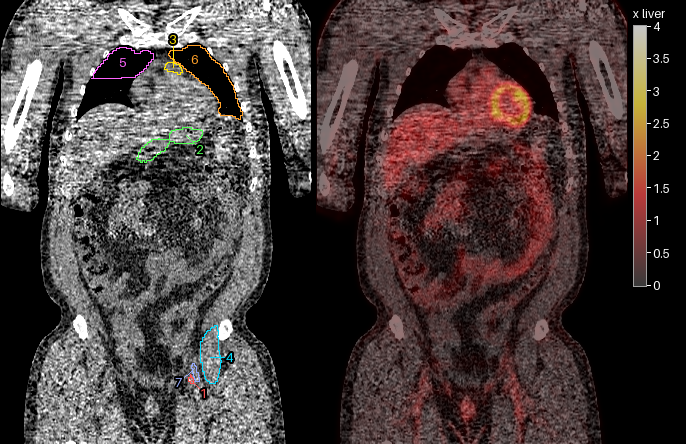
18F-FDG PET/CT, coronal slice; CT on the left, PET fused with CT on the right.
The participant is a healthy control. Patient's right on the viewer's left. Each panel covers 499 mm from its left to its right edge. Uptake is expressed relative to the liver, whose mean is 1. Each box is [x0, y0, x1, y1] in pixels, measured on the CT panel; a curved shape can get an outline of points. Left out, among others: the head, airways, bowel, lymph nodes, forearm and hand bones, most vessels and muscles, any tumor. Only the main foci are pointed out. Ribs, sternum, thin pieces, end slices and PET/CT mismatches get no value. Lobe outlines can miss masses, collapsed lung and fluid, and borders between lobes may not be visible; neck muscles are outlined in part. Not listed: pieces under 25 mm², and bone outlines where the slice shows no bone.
The plane lies in the front part of the trunk.
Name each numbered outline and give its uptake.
1: left external iliac or femoral vein
2: stomach with its contents, about 0.3 x liver
3: pulmonary artery, about 0.7 x liver
4: left iliopsoas muscle, about 0.2 x liver
5: upper lobe of the right lung, about 0.1 x liver
6: upper lobe of the left lung, about 0.2 x liver
7: left external iliac or femoral artery
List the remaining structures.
Liver: [65, 106, 167, 198]; mean uptake on this slice 0.9 times the whole liver's mean
Middle lobe of the right lung: [77, 78, 134, 119]; about 0.1 x liver
Heart muscle: [169, 81, 215, 122]; about 1.7 x liver
Right atrium: [129, 72, 149, 103]; about 0.7 x liver
Left ventricle: [180, 85, 208, 118]; about 1.5 x liver
Right ventricle: [143, 70, 184, 121]; about 0.9 x liver
Aorta: [152, 76, 159, 83]
Right external iliac or femoral artery: [104, 369, 109, 386]
Right gluteus medius: [51, 349, 57, 358]
Right iliopsoas muscle: [86, 333, 103, 381]; about 0.2 x liver
Left iliac bone: [218, 319, 231, 339]; about 0.3 x liver
Right iliac bone: [73, 314, 86, 339]; about 0.3 x liver
Left clavicle: [165, 6, 199, 36]; about 0.3 x liver
Right clavicle: [118, 9, 149, 36]; about 0.3 x liver
Right femur: [65, 440, 75, 443]
Left humerus: [273, 38, 306, 119] and [263, 0, 270, 11]; about 0.2 x liver
Right humerus: outline 35,59 40,60 37,83 15,143 6,153 4,147 5,126 23,83 26,70 and [3, 171, 12, 195]; about 0.2 x liver
Sternum: [137, 31, 176, 46]
Right ribs: [121, 37, 124, 43] and [103, 51, 107, 56] and [90, 67, 93, 74] and [80, 85, 84, 94] and [71, 107, 76, 116] and [65, 132, 70, 140] and [61, 157, 64, 165]
Left ribs: [190, 32, 196, 41] and [207, 48, 211, 53] and [223, 63, 227, 71] and [235, 84, 238, 91] and [241, 103, 245, 110] and [246, 123, 250, 131] and [250, 147, 255, 157] and [250, 177, 256, 189]